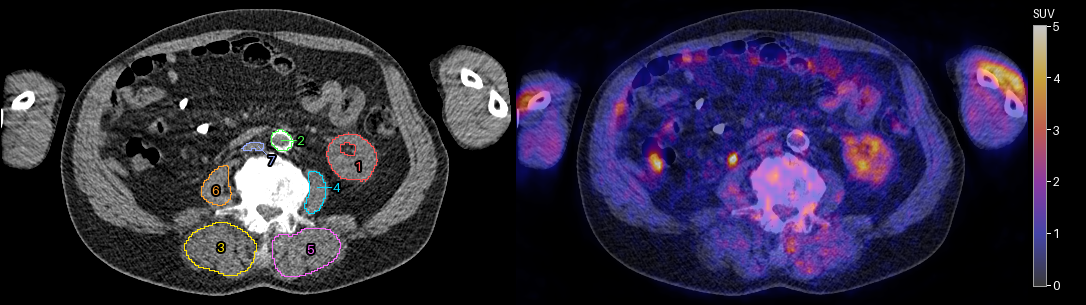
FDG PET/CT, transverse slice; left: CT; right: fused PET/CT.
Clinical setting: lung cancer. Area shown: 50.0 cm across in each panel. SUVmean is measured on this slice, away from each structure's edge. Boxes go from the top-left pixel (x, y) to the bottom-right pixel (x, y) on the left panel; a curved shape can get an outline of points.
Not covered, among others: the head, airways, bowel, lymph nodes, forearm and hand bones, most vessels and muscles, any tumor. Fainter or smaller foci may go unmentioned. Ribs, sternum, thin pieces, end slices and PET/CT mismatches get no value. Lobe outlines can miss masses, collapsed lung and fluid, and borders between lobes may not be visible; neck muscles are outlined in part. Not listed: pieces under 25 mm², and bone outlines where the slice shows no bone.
The slice passes through the abdomen.
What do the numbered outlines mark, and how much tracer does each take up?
1: left kidney, mean SUV 2.8
2: aorta, mean SUV 1.8
3: right paraspinal muscles, mean SUV 1.0
4: left psoas muscle, mean SUV 1.1
5: left paraspinal muscles, mean SUV 1.6
6: right psoas muscle, mean SUV 1.5
7: IVC
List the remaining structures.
Vertebrae (parts of two levels): (215, 157) to (313, 231) and (249, 220) to (262, 231) and (277, 223) to (285, 231); mean SUV 1.7
Increased uptake in or close to the left kidney lies at (343, 162) to (349, 167); SUV up to 4.4 here.
Focal uptake in or next to an elbow, forearm or hand, at (468, 66) to (503, 88): SUV up to 4.7 here.
There is increased uptake outside the named organs at (137, 158) to (144, 169) and (213, 154) to (220, 163) (highest among them: peak above the display maximum of SUV 5).